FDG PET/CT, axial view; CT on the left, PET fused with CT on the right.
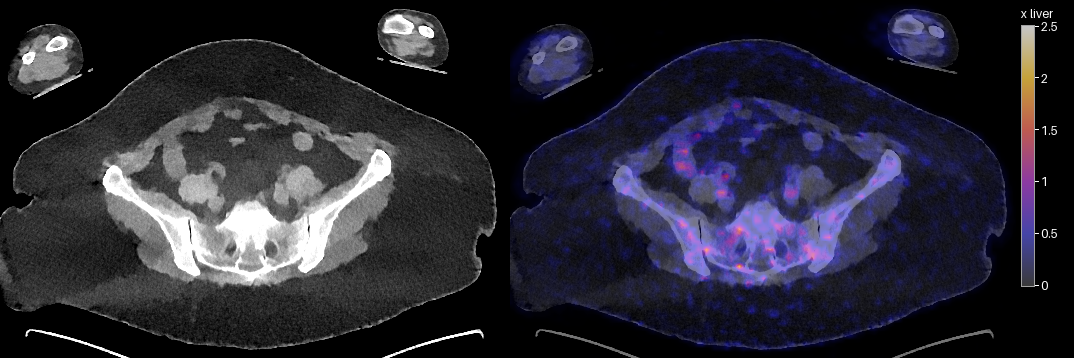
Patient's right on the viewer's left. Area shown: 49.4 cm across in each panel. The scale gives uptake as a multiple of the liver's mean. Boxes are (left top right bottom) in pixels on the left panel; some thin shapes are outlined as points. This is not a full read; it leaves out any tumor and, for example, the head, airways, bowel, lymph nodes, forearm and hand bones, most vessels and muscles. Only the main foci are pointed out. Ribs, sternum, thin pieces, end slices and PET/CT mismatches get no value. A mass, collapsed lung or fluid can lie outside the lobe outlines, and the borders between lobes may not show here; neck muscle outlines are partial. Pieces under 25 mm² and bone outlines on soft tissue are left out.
The slice passes through the pelvis.
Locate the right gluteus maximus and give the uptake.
At (137 246 176 274); mean uptake 0.1 times the liver's.
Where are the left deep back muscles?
At (266 273 283 280).
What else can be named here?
Right iliacus: (137 187 187 215); mean uptake 0.1 times the liver's
Right ilium: outline 112,163 119,166 132,191 152,208 178,220 188,220 191,257 198,274 176,265 172,247 157,220 131,200 104,187 104,171; mean uptake 0.5 times the liver's
Right iliac vein: (209 186 217 201)
Left iliopsoas: (284 162 367 206); mean uptake 0.2 times the liver's
Right gluteus medius: outline 107,195 123,199 145,213 165,236 170,251 165,254 157,251 115,220 106,205; mean uptake 0.2 times the liver's
Right psoas: (180 175 214 201); mean uptake 0.3 times the liver's
Left ilium: outline 376,148 384,149 389,155 389,173 338,212 324,243 323,257 309,270 299,270 310,237 308,217 340,200 358,184; mean uptake 0.6 times the liver's
Left gluteus medius: (329 178 390 243); mean uptake 0.2 times the liver's
Right deep back muscles: (215 272 243 282)
Right iliac artery: (198 168 210 178)
Left gluteus maximus: (323 235 367 266); mean uptake 0.2 times the liver's
Sacrum: (190 208 307 280); mean uptake 0.6 times the liver's
Left iliac vein: (274 189 290 205)